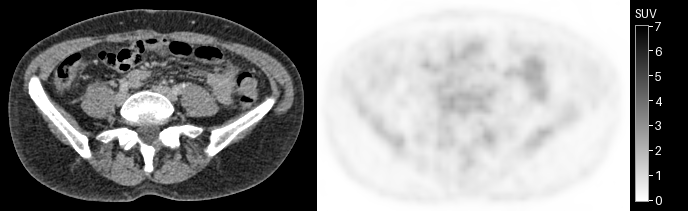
18F-FDG PET/CT, transverse slice; CT on the left, PET in inverted gray scale on the right.
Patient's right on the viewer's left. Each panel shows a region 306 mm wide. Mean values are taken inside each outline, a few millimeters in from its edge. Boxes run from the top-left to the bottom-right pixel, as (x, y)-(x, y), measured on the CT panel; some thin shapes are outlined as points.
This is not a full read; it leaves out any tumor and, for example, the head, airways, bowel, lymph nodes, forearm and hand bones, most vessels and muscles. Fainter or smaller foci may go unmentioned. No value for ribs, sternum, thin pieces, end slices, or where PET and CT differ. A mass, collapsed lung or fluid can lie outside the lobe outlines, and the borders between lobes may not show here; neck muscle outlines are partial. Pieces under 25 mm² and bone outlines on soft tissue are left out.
Level of the iliac crests.
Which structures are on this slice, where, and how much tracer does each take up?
On this slice:
- Left iliac artery: (172, 86)-(183, 94)
- Right iliac artery: (120, 79)-(128, 91)
- Left iliac vein: (154, 86)-(176, 102)
- Right iliac vein: (115, 90)-(127, 105)
- Left deep back muscles: (157, 147)-(202, 182); SUVmean 0.5
- Right deep back muscles: (94, 146)-(142, 183); SUVmean 0.6
- Right gluteus medius: (44, 116)-(68, 143)
- Left psoas: (180, 84)-(216, 114); SUVmean 0.7
- Right psoas: (81, 86)-(114, 117); SUVmean 0.6
- Right iliacus: (55, 106)-(79, 128)
- Left ilium: outline (271, 96) (274, 102) (265, 114) (238, 131) (213, 155) (204, 151) (211, 143) (212, 130) (234, 123); SUVmean 1.4
- Right ilium: outline (34, 75) (39, 79) (48, 102) (87, 138) (90, 157) (83, 157) (75, 149) (31, 97) (29, 81); SUVmean 1.3
- Sacrum: (100, 127)-(139, 143) and (161, 126)-(200, 138); SUVmean 1.2
- Vertebra: (121, 92)-(173, 118) and (163, 139)-(173, 146) and (126, 143)-(134, 148); SUVmean 2.0